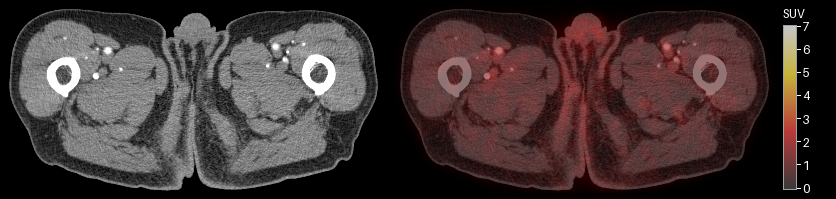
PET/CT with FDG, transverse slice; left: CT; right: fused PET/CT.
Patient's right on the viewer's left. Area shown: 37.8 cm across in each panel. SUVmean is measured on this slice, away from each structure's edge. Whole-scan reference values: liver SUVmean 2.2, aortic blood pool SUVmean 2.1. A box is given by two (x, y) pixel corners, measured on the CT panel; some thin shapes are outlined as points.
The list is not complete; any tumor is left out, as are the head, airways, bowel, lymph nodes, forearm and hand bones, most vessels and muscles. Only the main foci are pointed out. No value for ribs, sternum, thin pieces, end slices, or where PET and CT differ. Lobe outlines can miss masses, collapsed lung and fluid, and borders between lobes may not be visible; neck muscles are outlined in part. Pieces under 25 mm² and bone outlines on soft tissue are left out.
Upper thighs.
The left gluteus maximus is at (248, 111)-(323, 164), SUVmean 0.7. Right gluteus maximus (65, 122)-(150, 169): SUVmean 0.7. The left femur is at (302, 54)-(335, 94), SUVmean 0.8. Right femur, (47, 56)-(80, 96), SUVmean 0.7.